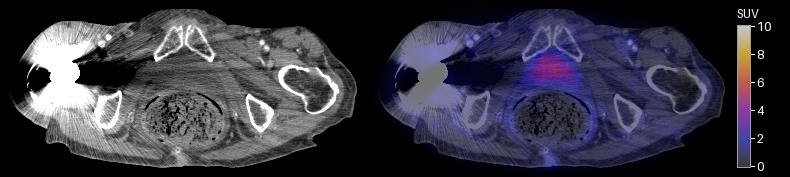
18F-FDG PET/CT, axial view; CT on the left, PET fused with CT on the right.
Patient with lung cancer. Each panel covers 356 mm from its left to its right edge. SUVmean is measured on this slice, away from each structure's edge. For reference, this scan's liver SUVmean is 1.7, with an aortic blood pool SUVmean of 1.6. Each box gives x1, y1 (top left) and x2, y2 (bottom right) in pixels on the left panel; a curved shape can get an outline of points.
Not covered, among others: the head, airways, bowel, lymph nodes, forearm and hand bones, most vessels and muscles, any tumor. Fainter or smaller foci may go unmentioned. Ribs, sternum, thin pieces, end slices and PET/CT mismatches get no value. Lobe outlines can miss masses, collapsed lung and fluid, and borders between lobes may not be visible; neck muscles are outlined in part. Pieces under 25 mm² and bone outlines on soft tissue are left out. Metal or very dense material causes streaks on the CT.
Pelvis.
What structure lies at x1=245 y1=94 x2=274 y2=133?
Left ischium, SUVmean 0.7.
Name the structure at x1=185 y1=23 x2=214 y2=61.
Left pubic bone, SUVmean 1.1.
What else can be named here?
Left femur: x1=278 y1=64 x2=338 y2=114; SUVmean 0.4
Right gluteus maximus: outline 59,116 77,120 104,136 152,149 155,155 130,155 85,144 68,135 59,125; SUVmean 0.7
Left iliopsoas: x1=273 y1=48 x2=292 y2=62
Right hip bone: x1=91 y1=91 x2=121 y2=128; SUVmean 0.7
Right femur: x1=31 y1=50 x2=80 y2=109; SUVmean 0.4
Urinary bladder: x1=179 y1=63 x2=212 y2=83 and x1=170 y1=80 x2=184 y2=88; peak SUV 4.8 in this picture
Left gluteus maximus: outline 299,116 315,117 317,124 301,135 257,153 235,158 215,156 215,152 225,146 257,139; SUVmean 0.8
Right pubic bone: x1=153 y1=25 x2=183 y2=61; SUVmean 0.9
Increased uptake in or close to the urinary bladder lies at x1=169 y1=59 x2=199 y2=74; peak SUV 4.8 in this picture.